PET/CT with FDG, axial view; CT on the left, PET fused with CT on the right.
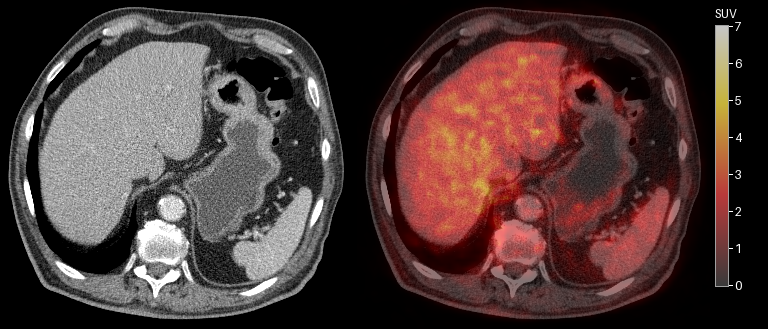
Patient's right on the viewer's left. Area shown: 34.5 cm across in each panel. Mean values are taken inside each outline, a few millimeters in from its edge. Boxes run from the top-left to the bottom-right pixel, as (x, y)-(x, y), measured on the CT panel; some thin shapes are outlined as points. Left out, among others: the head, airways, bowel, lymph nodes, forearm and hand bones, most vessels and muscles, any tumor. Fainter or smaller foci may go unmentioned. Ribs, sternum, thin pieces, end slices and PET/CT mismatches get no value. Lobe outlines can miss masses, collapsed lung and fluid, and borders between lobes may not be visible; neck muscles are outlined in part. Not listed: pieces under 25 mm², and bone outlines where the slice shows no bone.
Lower chest and upper abdomen.
Structures:
Liver: (40, 42)-(210, 241); SUVmean 2.6
Right lower lobe: outline (40, 106) (36, 170) (42, 210) (51, 227) (73, 243) (72, 250) (99, 253) (125, 235) (133, 209) (136, 229) (127, 256) (107, 272) (86, 272) (69, 264) (51, 249) (40, 229) (28, 178) (29, 145) and outline (92, 43) (94, 43) (93, 47) (85, 52) (78, 64) (46, 95) (52, 80) (83, 48); SUVmean 0.6
Spleen: (232, 188)-(312, 279); SUVmean 1.7
Stomach: (183, 74)-(281, 241); SUVmean 0.8
Aorta: (159, 194)-(185, 221); SUVmean 1.5
Inferior vena cava: (132, 165)-(147, 178)
Portal and splenic vein: (252, 231)-(261, 236)
Left deep back muscles: (160, 285)-(224, 309); SUVmean 0.5
Right deep back muscles: (97, 279)-(150, 301); SUVmean 0.6
Vertebrae (parts of two levels): (139, 220)-(179, 241) and (157, 259)-(175, 264) and (136, 266)-(145, 272) and (134, 270)-(178, 295) and (166, 271)-(178, 276)
Right ribs: (48, 62)-(64, 82) and (26, 117)-(33, 139) and (25, 182)-(33, 215) and (126, 255)-(135, 269) and (57, 262)-(84, 278)
Left ribs: (308, 83)-(318, 107) and (322, 140)-(328, 159) and (311, 200)-(322, 225) and (181, 261)-(190, 279) and (240, 279)-(275, 295)